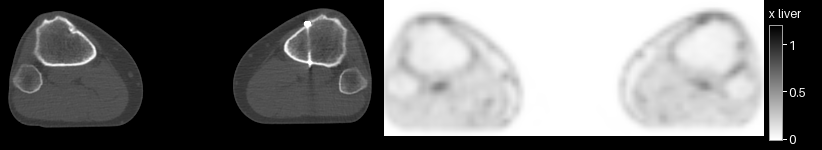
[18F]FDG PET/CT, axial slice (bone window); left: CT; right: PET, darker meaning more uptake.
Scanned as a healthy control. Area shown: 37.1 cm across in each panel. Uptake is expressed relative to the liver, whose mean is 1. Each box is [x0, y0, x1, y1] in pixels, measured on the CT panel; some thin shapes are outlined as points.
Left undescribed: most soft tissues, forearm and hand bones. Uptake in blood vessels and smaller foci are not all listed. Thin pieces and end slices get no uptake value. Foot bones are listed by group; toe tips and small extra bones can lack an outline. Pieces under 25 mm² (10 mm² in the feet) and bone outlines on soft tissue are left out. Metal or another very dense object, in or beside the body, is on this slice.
Lower legs.
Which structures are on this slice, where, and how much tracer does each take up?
Structures:
- Left fibula: [338, 68, 366, 94]; mean uptake 0.2 times the liver's
- Right fibula: [13, 64, 42, 93]; mean uptake 0.2 times the liver's
- Left tibia: [283, 14, 347, 67]; mean uptake 0.1 times the liver's
- Right tibia: [32, 15, 96, 67]; mean uptake 0.1 times the liver's